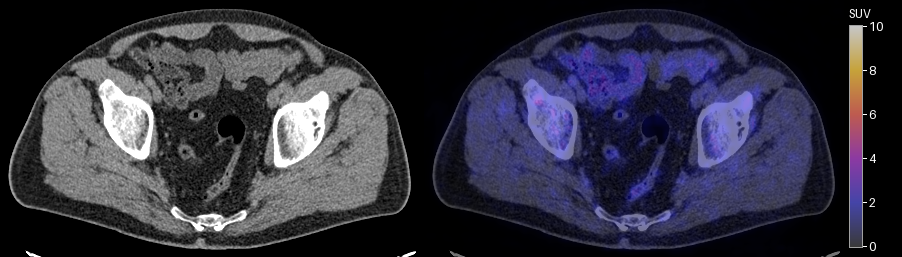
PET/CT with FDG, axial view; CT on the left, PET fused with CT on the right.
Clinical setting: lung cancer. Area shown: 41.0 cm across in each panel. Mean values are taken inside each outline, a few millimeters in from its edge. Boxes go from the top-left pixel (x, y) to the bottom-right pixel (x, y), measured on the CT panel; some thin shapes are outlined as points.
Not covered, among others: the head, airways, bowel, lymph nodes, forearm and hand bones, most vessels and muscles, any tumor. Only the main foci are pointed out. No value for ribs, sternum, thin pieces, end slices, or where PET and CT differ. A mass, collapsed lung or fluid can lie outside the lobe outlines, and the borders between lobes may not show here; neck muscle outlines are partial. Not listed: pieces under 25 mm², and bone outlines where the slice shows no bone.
Pelvic level.
| Structure | Location | Uptake |
|---|---|---|
| left external iliac or femoral artery | (279, 80) to (292, 91) | - |
| right external iliac artery | (145, 75) to (155, 85) | - |
| left external iliac or femoral vein | (266, 88) to (281, 107) | - |
| right external iliac vein | (153, 86) to (161, 102) | - |
| left gluteus maximus | (246, 177) to (376, 228) | SUVmean 0.7 |
| right gluteus maximus | (48, 162) to (175, 228) | SUVmean 0.7 |
| left gluteus medius | (310, 111) to (382, 178) | SUVmean 0.9 |
| right gluteus medius | (42, 97) to (93, 167) | SUVmean 0.9 |
| left gluteus minimus | outline (348, 100) (358, 106) (352, 130) (324, 158) (305, 164) (330, 133) | SUVmean 0.9 |
| right gluteus minimus | outline (77, 89) (84, 91) (91, 114) (118, 150) (102, 147) (83, 133) (72, 113) (72, 95) | SUVmean 1.2 |
| left iliopsoas | (283, 69) to (341, 101) | SUVmean 1.0 |
| right iliopsoas | (86, 63) to (148, 99) | SUVmean 1.1 |
| left ilium and acetabulum | (273, 92) to (327, 167) | SUVmean 1.6 |
| right ilium and acetabulum | (99, 80) to (153, 158) | SUVmean 1.8 |
| sacrum | outline (174, 206) (188, 220) (191, 219) (189, 217) (195, 219) (208, 214) (230, 219) (240, 211) (245, 211) (245, 216) (228, 222) (219, 230) (213, 225) (203, 225) (199, 230) (192, 222) (174, 216) (171, 211) | SUVmean 1.1 |